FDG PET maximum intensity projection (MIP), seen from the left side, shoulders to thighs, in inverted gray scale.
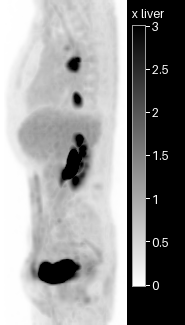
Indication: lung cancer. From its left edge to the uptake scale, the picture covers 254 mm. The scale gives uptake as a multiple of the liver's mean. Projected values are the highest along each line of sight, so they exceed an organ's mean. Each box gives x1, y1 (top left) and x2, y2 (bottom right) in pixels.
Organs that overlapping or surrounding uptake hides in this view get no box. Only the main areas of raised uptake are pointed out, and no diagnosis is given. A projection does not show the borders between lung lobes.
The liver is at x1=18 y1=109 x2=102 y2=165, projected value about 1.1 x the liver's mean. Urinary bladder x1=34 y1=259 x2=80 y2=285: peak above 3 times the liver's mean, the top of the scale. Kidney region x1=60 y1=129 x2=94 y2=198: peak above 3 times the liver's mean, the top of the scale.
Focal uptake at the level of the chest, at x1=71 y1=92 x2=82 y2=108: peak above 3 times the liver's mean, the top of the scale. There is a focus of increased uptake at the level of the chest (peak above 3 times the liver's mean, the top of the scale), at x1=64 y1=54 x2=81 y2=73.